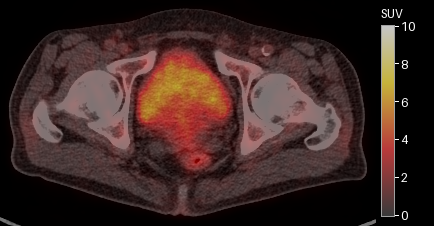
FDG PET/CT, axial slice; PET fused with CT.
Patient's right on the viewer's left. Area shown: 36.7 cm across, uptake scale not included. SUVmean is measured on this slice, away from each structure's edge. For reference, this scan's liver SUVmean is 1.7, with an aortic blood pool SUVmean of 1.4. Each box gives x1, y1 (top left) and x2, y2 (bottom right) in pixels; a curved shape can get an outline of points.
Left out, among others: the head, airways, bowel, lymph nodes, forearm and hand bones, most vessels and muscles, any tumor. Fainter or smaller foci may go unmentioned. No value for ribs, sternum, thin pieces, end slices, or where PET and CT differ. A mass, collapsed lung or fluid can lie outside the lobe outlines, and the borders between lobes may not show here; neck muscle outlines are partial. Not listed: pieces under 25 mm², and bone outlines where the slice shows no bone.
Pelvic level.
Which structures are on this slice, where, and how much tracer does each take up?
| Structure | Location | Uptake |
|---|---|---|
| urinary bladder | x1=137 y1=48 x2=232 y2=137 | peak SUV 6.7 in this picture |
| left femoral artery | x1=262 y1=44 x2=273 y2=55 | - |
| right external iliac or femoral artery | x1=105 y1=39 x2=115 y2=49 | - |
| left femoral vein | x1=248 y1=47 x2=261 y2=56 | - |
| right external iliac or femoral vein | x1=116 y1=44 x2=127 y2=53 | - |
| left gluteus maximus | x1=199 y1=150 x2=343 y2=201 | SUVmean 0.6 |
| right gluteus maximus | outline 30,139 51,145 92,148 131,173 155,182 163,195 158,201 148,200 90,176 37,163 28,152 | SUVmean 0.5 |
| right gluteus medius | x1=27 y1=91 x2=35 y2=110 | - |
| left iliopsoas | x1=274 y1=50 x2=309 y2=86 | SUVmean 0.8 |
| right iliopsoas | x1=71 y1=42 x2=104 y2=61 | SUVmean 0.7 |
| left acetabulum, superior pubic ramus and ischium | outline 216,50 261,68 263,73 252,79 247,96 250,102 252,96 253,106 262,116 281,127 280,132 264,139 244,155 240,152 244,136 242,90 236,79 220,72 214,61 | SUVmean 1.2 |
| right acetabulum, superior pubic ramus and ischium | outline 150,51 156,51 152,69 137,76 130,88 127,110 129,144 126,149 119,149 88,124 113,112 120,92 117,82 124,90 124,82 118,75 110,75 116,79 110,75 108,65 116,60 144,56 | SUVmean 1.2 |
| left femur | x1=251 y1=73 x2=340 y2=149 | SUVmean 0.6 |
| right femur | x1=56 y1=69 x2=122 y2=121 and x1=33 y1=102 x2=59 y2=141 | SUVmean 0.6 |